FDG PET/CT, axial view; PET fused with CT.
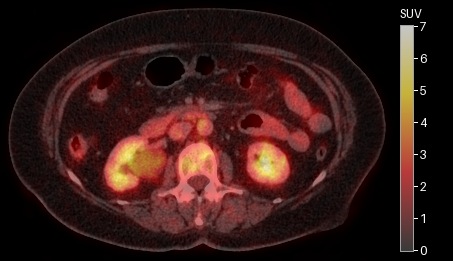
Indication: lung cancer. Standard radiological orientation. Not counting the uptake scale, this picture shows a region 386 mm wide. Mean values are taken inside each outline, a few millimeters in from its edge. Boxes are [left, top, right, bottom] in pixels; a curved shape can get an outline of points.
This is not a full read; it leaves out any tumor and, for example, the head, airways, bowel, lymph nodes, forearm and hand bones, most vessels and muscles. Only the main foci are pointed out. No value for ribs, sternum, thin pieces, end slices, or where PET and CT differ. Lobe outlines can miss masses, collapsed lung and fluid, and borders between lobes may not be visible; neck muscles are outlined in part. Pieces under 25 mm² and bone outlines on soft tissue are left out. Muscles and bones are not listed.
Abdomen.
Left kidney [246, 141, 289, 184]: mean SUV 4.0. The right kidney is at [104, 135, 146, 190], mean SUV 3.8. Pancreas: [166, 106, 188, 119]. The stomach with its contents is at [143, 52, 219, 88], mean SUV 0.1. Aorta: [197, 120, 212, 136]. The IVC is at [169, 121, 191, 139], mean SUV 2.4.
Increased uptake in or close to the left kidney lies at [261, 157, 269, 171]; SUV up to 6.2 here.